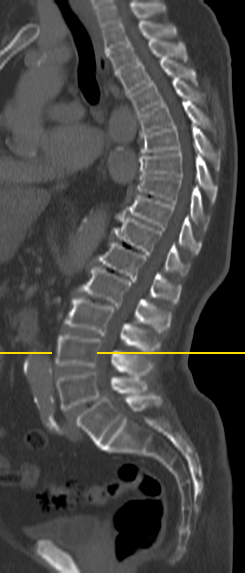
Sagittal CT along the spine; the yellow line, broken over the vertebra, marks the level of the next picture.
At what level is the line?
The slice is at L3.
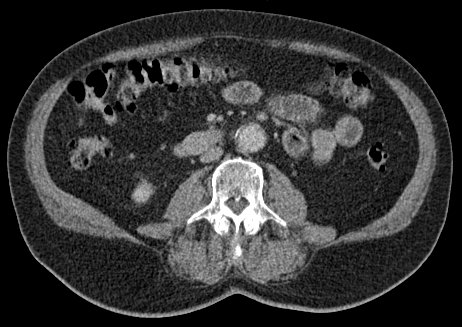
Transverse CT slice, soft-tissue window.
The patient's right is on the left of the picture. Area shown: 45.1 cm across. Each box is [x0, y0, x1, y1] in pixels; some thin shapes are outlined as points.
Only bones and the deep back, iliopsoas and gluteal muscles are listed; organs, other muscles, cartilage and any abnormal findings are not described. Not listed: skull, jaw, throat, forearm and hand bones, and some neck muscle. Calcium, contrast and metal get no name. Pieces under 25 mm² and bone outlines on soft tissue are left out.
| Structure | Location |
|---|---|
| part of L2 | [245, 218, 252, 229] and [220, 218, 228, 229] |
| L3 vertebra | [188, 158, 284, 231] |
| left deep back muscles | [243, 229, 302, 280] |
| right deep back muscles | [169, 226, 230, 282] |
| left psoas | [268, 169, 304, 220] |
| right psoas | [166, 172, 204, 219] |